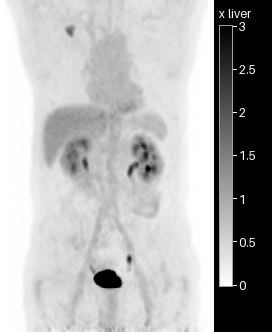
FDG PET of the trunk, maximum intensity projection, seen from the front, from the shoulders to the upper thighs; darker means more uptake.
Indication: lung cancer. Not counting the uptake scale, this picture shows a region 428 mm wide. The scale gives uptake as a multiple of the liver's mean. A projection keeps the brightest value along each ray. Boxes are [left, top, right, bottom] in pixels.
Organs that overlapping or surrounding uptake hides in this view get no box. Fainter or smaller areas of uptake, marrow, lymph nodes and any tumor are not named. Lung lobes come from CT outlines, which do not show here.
From top to bottom:
Heart: [83, 66, 148, 115]; peak uptake 1.4 times the liver's mean
Liver: [40, 104, 124, 172]; projected value about 1.0 x the liver's mean
Spleen: [128, 112, 167, 145]; projected value about 0.7 x the liver's mean
Right kidney: [58, 126, 94, 180]; peak uptake 2.5 times the liver's mean
Left kidney: [126, 131, 163, 185]; peak over 3 x liver, where the scale ends
Urinary bladder: [92, 269, 125, 290]; peak over 3 x liver, where the scale ends
Focal uptake in the right lung field, in or next to the right upper lobe, at [65, 26, 73, 37]: peak uptake 1.9 times the liver's mean.